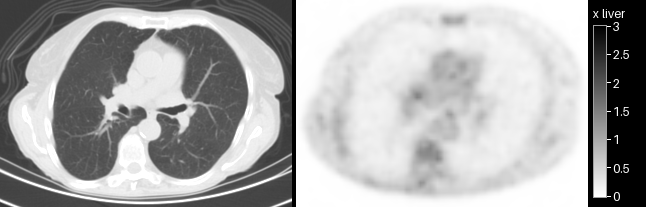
FDG PET/CT, transverse slice (lung window); CT on the left, PET in inverted gray scale on the right.
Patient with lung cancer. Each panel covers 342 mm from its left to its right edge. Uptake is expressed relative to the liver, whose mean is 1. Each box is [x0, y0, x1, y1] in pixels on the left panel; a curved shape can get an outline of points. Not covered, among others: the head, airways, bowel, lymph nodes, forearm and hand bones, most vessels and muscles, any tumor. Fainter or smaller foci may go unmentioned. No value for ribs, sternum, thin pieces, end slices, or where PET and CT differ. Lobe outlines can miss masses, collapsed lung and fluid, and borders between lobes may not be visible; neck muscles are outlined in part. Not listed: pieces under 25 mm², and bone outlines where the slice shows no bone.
Chest.
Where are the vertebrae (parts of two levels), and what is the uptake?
At [120, 138, 144, 166] and [109, 169, 159, 186] and [131, 182, 135, 189]; mean uptake 1.3 times the liver's.
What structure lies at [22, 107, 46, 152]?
Right scapula.
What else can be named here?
Right middle lobe: [53, 65, 126, 112]; mean uptake 0.3 times the liver's
Left lower lobe: [147, 113, 225, 178]; mean uptake 0.2 times the liver's
Left deep back muscles: [138, 180, 160, 190]
Left scapula: [222, 126, 261, 169]
Right lower lobe: [51, 107, 146, 180]; mean uptake 0.3 times the liver's
Aorta: [136, 51, 161, 76] and [138, 118, 159, 139]; mean uptake 0.8 times the liver's
Right deep back muscles: [105, 181, 129, 193]
Right ribs: [49, 83, 54, 109] and [45, 119, 50, 137] and [48, 146, 58, 166] and [73, 181, 99, 187]
Pulmonary artery: outline 167,53 175,54 180,59 174,83 144,102 120,101 122,96 138,89 159,73 and [180, 114, 188, 124]; mean uptake 0.9 times the liver's
Right upper lobe: [60, 21, 154, 79]; mean uptake 0.2 times the liver's
Left ribs: [209, 24, 216, 29] and [246, 68, 252, 93] and [245, 106, 251, 120] and [233, 126, 241, 145] and [171, 171, 211, 184]
Sternum: [141, 17, 168, 27]
Left upper lobe: [156, 25, 248, 149]; mean uptake 0.2 times the liver's